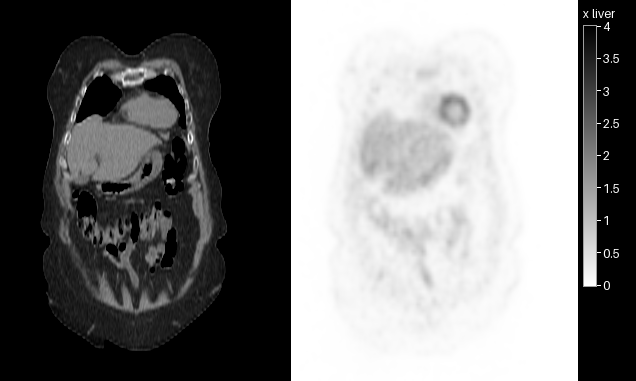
[18F]FDG PET/CT, coronal reformat; CT on the left, PET in inverted gray scale on the right.
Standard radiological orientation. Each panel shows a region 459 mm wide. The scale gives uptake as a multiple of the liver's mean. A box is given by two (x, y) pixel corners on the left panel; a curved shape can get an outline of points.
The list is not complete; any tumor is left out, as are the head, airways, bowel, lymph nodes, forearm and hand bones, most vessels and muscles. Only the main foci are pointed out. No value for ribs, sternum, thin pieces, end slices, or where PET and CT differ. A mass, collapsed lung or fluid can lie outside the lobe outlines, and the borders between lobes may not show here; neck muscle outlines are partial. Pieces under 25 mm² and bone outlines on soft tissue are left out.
The plane lies in the front part of the trunk.
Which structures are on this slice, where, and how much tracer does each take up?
The gallbladder is at (75, 175)-(88, 183). Liver (67, 116)-(159, 180): here 1.0 times the whole liver's mean. Right middle lobe (77, 84)-(119, 121): mean uptake 0.2 times the liver's. Left upper lobe at outline (162, 75) (174, 81) (176, 90) (181, 97) (185, 119) (184, 127) (179, 121) (182, 112) (176, 97) (172, 96) (171, 93) (152, 90) (151, 86) (146, 86) (147, 81) (154, 81) (155, 78) (161, 78). Right upper lobe: (94, 75)-(110, 83). Stomach (99, 150)-(162, 193): mean uptake 0.9 times the liver's. The myocardium is at (152, 100)-(177, 127), peak uptake 2.0 times the liver's mean. The left ventricle is at (157, 106)-(172, 124), mean uptake 1.0 times the liver's. The right ventricle is at (124, 94)-(156, 127), mean uptake 0.8 times the liver's. The sternum is at (122, 69)-(145, 86). The right ribs are at (82, 87)-(85, 96) and (71, 112)-(74, 118).